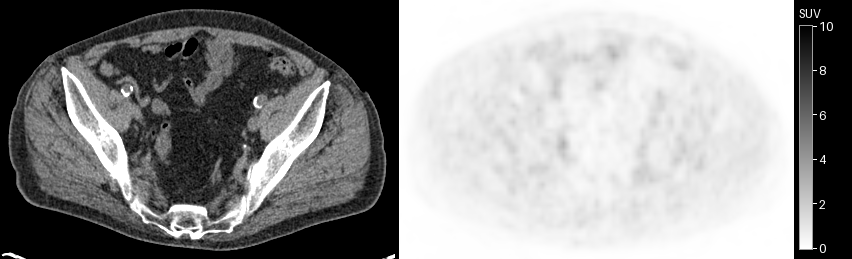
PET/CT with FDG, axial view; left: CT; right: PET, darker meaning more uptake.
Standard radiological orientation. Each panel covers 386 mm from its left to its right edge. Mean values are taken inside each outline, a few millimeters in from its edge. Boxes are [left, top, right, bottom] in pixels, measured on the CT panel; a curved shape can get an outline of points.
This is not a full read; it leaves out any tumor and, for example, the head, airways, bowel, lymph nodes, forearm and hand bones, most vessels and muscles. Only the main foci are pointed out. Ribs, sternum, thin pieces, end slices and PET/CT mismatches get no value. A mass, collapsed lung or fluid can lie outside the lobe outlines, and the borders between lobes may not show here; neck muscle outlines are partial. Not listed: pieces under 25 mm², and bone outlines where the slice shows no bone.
Pelvic level.
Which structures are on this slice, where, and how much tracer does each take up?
Structures:
Left external iliac artery: [253, 95, 266, 108]
Right external iliac artery: [121, 84, 132, 96]
Left external iliac vein: [247, 115, 258, 131]
Right iliac vein: [131, 104, 141, 119]
Left gluteus maximus: outline 347,180 357,181 357,190 347,199 290,214 252,233 239,231 241,224 290,195 318,191; mean SUV 0.7
Right gluteus maximus: outline 33,154 41,155 64,174 126,204 137,215 137,222 124,222 45,190 31,165; mean SUV 0.7
Left gluteus medius: [287, 103, 366, 188]; mean SUV 0.9
Right gluteus medius: outline 36,84 43,87 41,105 47,119 63,139 100,172 100,179 88,179 54,165 34,148 28,134 27,107; mean SUV 0.8
Left gluteus minimus: outline 335,90 344,92 350,101 341,115 337,133 317,154 296,163 296,157 324,128 330,97; mean SUV 0.8
Right gluteus minimus: outline 51,74 58,78 67,116 92,149 90,156 65,136 48,109 45,89; mean SUV 0.8
Left iliopsoas muscle: [258, 74, 321, 137]; mean SUV 0.9
Right iliopsoas muscle: outline 70,63 83,64 127,101 129,119 121,128 114,128 105,120 81,81 74,76 68,66; mean SUV 0.9
Left iliac bone: outline 325,82 330,84 324,119 316,138 293,160 261,204 248,213 246,202 251,191 252,172 266,146 288,127 308,97; mean SUV 1.1
Right iliac bone: outline 62,68 79,80 93,107 121,139 127,160 130,198 123,196 117,180 71,121 66,108; mean SUV 1.1
Sacrum: [133, 199, 245, 237]; mean SUV 0.9